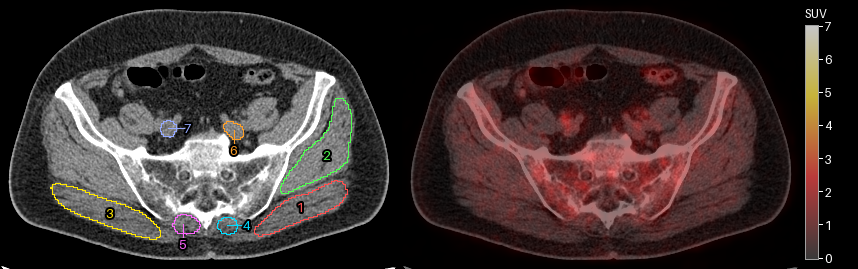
[18F]FDG PET/CT, axial view; left: CT; right: fused PET/CT.
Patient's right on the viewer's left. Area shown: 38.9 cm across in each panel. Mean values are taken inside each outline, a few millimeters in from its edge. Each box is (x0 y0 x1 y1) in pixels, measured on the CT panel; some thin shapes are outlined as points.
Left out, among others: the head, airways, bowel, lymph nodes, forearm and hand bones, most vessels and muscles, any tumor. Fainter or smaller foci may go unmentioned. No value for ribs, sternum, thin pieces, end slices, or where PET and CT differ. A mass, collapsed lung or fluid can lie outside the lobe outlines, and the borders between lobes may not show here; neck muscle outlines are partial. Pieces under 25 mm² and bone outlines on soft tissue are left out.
Pelvis.
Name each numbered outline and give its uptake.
1: left gluteus maximus, SUVmean about 0.7
2: left gluteus medius, SUVmean about 0.8
3: right gluteus maximus, SUVmean about 0.6
4: left deep back muscles, SUVmean about 0.5
5: right deep back muscles, SUVmean about 0.8
6: left iliac vein, SUVmean about 1.3
7: right iliac vein, SUVmean about 1.5
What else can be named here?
Left iliac artery: (241 120 250 128)
Right iliac artery: (154 118 162 129)
Right gluteus medius: (43 117 125 196); SUVmean about 0.8
Left gluteus minimus: outline 326,101 328,101 327,120 319,136 307,148 295,152 298,144 314,131
Right gluteus minimus: outline 58,104 65,106 83,136 102,149 109,159 83,148 69,136 58,112; SUVmean about 0.8
Left iliopsoas: (246 80 314 143); SUVmean about 0.7
Right iliopsoas: (83 100 153 148); SUVmean about 0.7
Left ilium: outline 319,71 333,76 335,82 327,89 321,103 317,127 290,152 286,170 269,205 252,219 245,219 242,217 245,206 261,181 268,159 267,151 261,146 283,145 299,130 310,108; SUVmean about 1.4
Right ilium: outline 63,83 69,83 92,125 102,135 129,151 138,149 135,155 137,164 144,169 160,197 160,217 142,207 115,157 79,131 72,112 55,95; SUVmean about 1.3
Sacrum: (136 135 267 228); SUVmean about 1.4